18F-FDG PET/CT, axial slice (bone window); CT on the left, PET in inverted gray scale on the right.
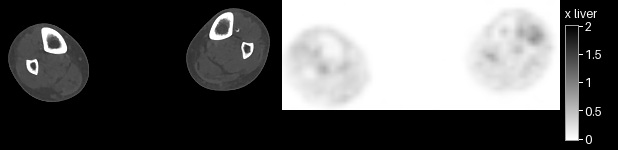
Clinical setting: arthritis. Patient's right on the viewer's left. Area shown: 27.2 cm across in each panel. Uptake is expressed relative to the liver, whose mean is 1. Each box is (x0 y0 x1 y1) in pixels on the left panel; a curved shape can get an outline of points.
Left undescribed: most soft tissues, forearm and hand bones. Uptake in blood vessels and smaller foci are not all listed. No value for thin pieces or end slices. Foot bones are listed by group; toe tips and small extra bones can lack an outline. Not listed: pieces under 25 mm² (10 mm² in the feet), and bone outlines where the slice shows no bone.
The slice passes through the lower legs.
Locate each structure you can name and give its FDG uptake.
The left fibula is at (241 42 254 58). The right fibula is at (26 59 39 74). Left tibia, (209 11 234 41), mean uptake 0.2 times the liver's. Right tibia, (40 26 66 54), mean uptake 0.2 times the liver's.